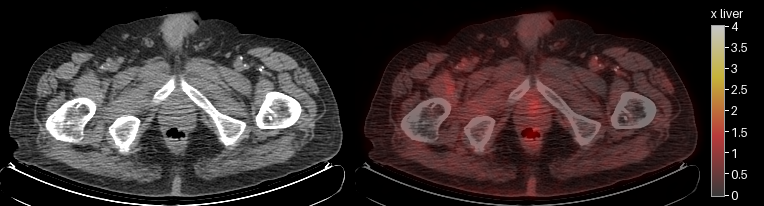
18F-FDG PET/CT, transverse slice; CT on the left, PET fused with CT on the right.
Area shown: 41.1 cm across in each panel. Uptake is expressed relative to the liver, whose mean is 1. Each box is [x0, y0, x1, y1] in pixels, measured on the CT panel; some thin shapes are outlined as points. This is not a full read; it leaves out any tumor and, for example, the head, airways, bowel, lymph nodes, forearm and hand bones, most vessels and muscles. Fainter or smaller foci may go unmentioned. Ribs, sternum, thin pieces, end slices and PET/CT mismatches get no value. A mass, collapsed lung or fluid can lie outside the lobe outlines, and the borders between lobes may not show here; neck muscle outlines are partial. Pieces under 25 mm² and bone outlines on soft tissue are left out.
Pelvis.
Left gluteus maximus, [196, 136, 300, 179], about 0.4 x liver. Right gluteus maximus, [46, 143, 158, 181], about 0.5 x liver. The left iliopsoas muscle is at [257, 78, 271, 94]. Right iliopsoas muscle [75, 71, 99, 94]: about 0.7 x liver. Left ischium and pubis outline 182,79 219,113 244,123 244,129 233,145 223,143 216,125 182,89: about 0.3 x liver. Right ischium, [109, 116, 138, 151], about 0.4 x liver. The right pubis is at [153, 79, 173, 103]. The left femur is at [256, 91, 301, 128], about 0.2 x liver. Right femur [46, 97, 95, 141]: about 0.2 x liver.